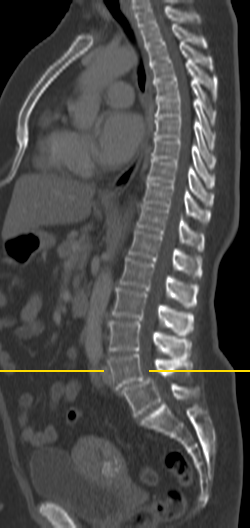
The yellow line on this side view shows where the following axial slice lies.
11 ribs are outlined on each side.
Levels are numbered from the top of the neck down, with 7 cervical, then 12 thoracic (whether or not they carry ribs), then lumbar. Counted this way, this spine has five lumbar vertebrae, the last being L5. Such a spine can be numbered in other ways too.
The line crosses the L4 vertebral body.
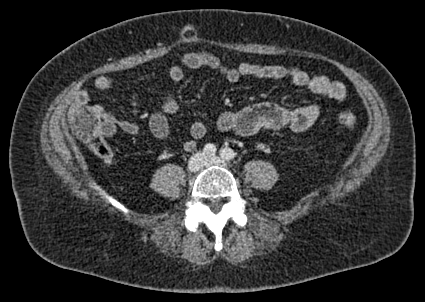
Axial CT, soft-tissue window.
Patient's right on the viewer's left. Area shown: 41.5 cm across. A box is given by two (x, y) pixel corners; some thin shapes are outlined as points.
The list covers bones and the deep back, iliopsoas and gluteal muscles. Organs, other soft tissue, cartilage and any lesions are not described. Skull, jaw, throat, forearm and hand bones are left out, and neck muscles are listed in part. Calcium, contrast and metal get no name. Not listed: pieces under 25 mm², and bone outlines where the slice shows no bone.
| Structure | Location |
|---|---|
| L4 vertebra | (191, 167)-(244, 250) |
| part of L5 | (185, 213)-(193, 228) and (237, 216)-(246, 225) |
| right ilium | (93, 182)-(127, 213) |
| left deep back muscles | (226, 217)-(280, 260) |
| right deep back muscles | (152, 218)-(212, 262) |
| left psoas | (244, 161)-(275, 190) |
| right psoas | (155, 164)-(185, 197) |